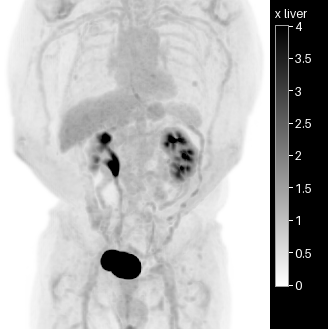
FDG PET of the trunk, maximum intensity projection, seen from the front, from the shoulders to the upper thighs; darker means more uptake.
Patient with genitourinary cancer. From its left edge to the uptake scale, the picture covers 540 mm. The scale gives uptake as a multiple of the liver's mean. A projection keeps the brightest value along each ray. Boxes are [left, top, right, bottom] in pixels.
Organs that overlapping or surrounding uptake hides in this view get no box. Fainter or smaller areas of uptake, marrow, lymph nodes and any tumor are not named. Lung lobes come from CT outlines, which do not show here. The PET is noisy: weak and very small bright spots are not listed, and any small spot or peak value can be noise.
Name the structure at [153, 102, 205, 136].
Spleen, projected value about 0.9 x the liver's mean.
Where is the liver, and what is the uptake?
At [60, 94, 151, 167]; projected value about 1.2 x the liver's mean.
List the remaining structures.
Urinary bladder: [99, 248, 142, 280]; peak over 4 x liver, where the scale ends
Heart: [112, 60, 179, 107]; peak uptake 1.6 times the liver's mean
Right kidney: [88, 130, 117, 180]; peak over 4 x liver, where the scale ends
Left kidney: [158, 127, 199, 189]; peak over 4 x liver, where the scale ends